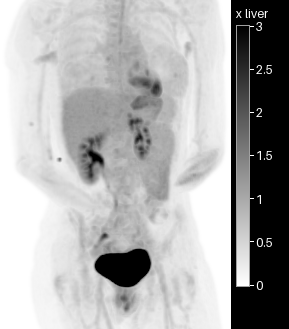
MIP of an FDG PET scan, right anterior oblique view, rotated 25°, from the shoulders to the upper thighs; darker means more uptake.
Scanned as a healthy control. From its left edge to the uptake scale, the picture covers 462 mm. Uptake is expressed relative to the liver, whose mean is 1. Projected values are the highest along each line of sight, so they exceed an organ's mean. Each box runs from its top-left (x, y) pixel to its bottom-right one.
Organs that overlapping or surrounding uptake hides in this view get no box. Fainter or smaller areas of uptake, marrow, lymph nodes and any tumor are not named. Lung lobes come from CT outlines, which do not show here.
[{"structure": "heart", "location": "(105, 52) to (165, 103)", "uptake": "up to 2.5 x liver"}, {"structure": "liver", "location": "(63, 87) to (153, 174)", "uptake": "around 1.1 on the scale as projected"}, {"structure": "left kidney", "location": "(125, 110) to (157, 166)", "uptake": "up to 2.7 x liver"}, {"structure": "right kidney", "location": "(75, 132) to (109, 191)", "uptake": "peak above the display maximum of 3 x liver"}, {"structure": "bladder", "location": "(95, 248) to (151, 288)", "uptake": "peak above the display maximum of 3 x liver"}]
There is also increased uptake at (93, 252) to (118, 270) on this projection (peak above the display maximum of 3 x liver).